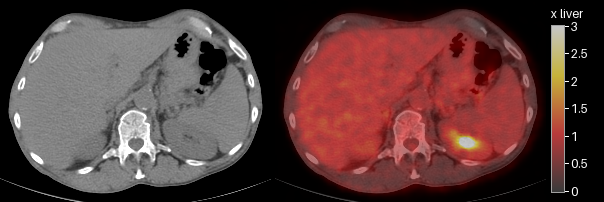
[18F]FDG PET/CT, axial view; CT on the left, PET fused with CT on the right.
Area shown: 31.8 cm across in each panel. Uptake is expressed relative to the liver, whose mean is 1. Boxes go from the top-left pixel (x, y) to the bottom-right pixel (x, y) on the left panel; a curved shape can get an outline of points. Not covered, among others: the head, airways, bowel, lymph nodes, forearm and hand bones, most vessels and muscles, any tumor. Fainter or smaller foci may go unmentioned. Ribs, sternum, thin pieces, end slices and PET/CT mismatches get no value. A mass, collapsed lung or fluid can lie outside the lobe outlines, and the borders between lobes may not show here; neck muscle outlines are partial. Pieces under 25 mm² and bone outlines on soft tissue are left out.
The slice passes through the abdomen.
Structures:
Left adrenal gland: (160, 99) to (171, 115)
Right adrenal gland: (108, 110) to (113, 123)
Left kidney: (176, 131) to (213, 156); mean uptake 2.0 times the liver's
Liver: (21, 26) to (182, 168); mean uptake on this slice 1.0 times the whole liver's mean
Pancreas: (165, 79) to (180, 104)
Spleen: (177, 66) to (248, 151); mean uptake 0.8 times the liver's
Stomach: (165, 32) to (198, 88); mean uptake 0.8 times the liver's
Aorta: (133, 89) to (154, 107); mean uptake 0.8 times the liver's
Inferior vena cava: (105, 90) to (125, 109)
Left deep back muscles: (145, 155) to (194, 182); mean uptake 0.4 times the liver's
Right deep back muscles: (69, 162) to (134, 189); mean uptake 0.4 times the liver's
Vertebrae (parts of two levels): (114, 111) to (169, 164) and (136, 171) to (143, 178); mean uptake 0.9 times the liver's
Right ribs: (29, 44) to (41, 62) and (18, 78) to (24, 89) and (14, 113) to (19, 127) and (31, 153) to (42, 163) and (78, 167) to (91, 172)
Left ribs: (231, 43) to (245, 58) and (249, 75) to (253, 86) and (252, 108) to (257, 121) and (229, 143) to (241, 154) and (186, 160) to (203, 165)
On PET there is increased uptake at (182, 136) to (202, 148), in or next to the left kidney (peak above 3 times the liver's mean, the top of the scale).